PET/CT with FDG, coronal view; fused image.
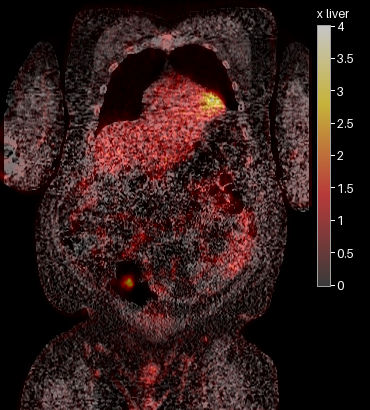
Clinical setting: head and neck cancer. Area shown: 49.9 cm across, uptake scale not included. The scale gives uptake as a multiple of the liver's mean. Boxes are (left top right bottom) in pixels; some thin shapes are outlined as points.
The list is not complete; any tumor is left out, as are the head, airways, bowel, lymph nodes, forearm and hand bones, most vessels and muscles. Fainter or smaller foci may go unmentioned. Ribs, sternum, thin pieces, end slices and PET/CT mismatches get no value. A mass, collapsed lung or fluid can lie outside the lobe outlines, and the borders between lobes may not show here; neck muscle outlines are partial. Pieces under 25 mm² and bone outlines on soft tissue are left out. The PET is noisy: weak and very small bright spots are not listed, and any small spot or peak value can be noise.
The plane lies in the front part of the trunk.
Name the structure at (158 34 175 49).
Sternum.
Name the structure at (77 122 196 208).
Liver, mean uptake on this slice 0.9 times the whole liver's mean.
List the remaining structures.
Right humerus: (4 135 24 172); mean uptake 0.3 times the liver's
Stomach: outline 196,138 206,138 207,145 199,156 195,158 191,166 164,189 152,191 149,188 149,184 162,176 173,161 178,160 185,154 187,146 195,141; mean uptake 0.4 times the liver's
Right atrium: (143 86 152 104)
Right ventricle: (149 81 210 123); mean uptake 1.1 times the liver's
Gallbladder: (101 183 127 204); mean uptake 0.3 times the liver's
Right upper lobe: (105 51 163 97); mean uptake 0.1 times the liver's
Left ventricle: (209 102 220 115)
Right ribs: (108 63 115 71) and (100 85 106 93) and (94 105 98 115) and (89 133 92 138)
Left upper lobe: (168 47 235 110); mean uptake 0.2 times the liver's
Right middle lobe: (95 88 145 134); mean uptake 0.2 times the liver's
Myocardium: (196 94 225 119); mean uptake 1.8 times the liver's
Left ribs: (211 47 215 50) and (223 61 228 68) and (232 82 235 88) and (238 102 243 110) and (243 127 246 138) and (249 157 251 162)
Further areas of uptake in the abdomen or pelvis: (124 278 131 286); peak uptake 3.2 times the liver's mean.